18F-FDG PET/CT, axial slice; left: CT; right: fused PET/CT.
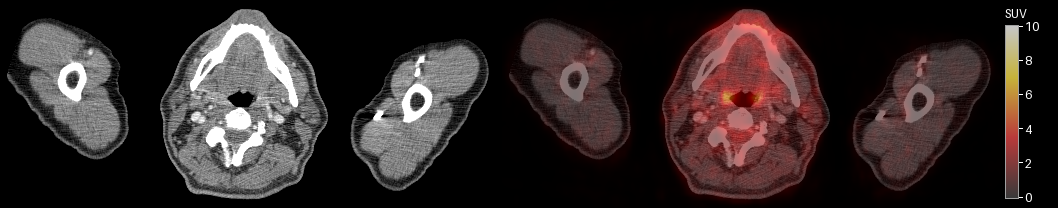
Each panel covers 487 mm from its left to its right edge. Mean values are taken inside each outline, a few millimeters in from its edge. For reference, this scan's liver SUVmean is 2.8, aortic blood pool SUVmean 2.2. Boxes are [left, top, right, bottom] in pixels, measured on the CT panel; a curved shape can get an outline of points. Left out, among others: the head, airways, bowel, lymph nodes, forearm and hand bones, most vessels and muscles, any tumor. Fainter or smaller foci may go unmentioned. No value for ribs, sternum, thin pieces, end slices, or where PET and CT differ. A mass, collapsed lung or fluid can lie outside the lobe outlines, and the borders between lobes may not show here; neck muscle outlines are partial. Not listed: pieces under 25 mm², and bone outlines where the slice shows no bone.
Level of the upper cervical spine.
[{"structure": "left humerus", "location": "[402, 81, 431, 122]", "uptake": "SUVmean 0.6"}, {"structure": "right humerus", "location": "[58, 62, 85, 101]", "uptake": "SUVmean 0.5"}, {"structure": "cervical vertebrae (parts of two levels)", "location": "[226, 108, 250, 129] and outline 258,122 263,122 265,130 259,134 262,141 244,150 237,166 233,163 226,166 226,153 217,137 222,136 227,142 228,156 231,159 241,144 258,132 and [206, 128, 223, 146]", "uptake": "SUVmean 1.8"}]
Focal uptake at the level of the upper neck, right of the midline, in front of the spine, at [220, 90, 232, 103]: peak SUV 5.9 in this picture. There is a focus of increased uptake at the level of the upper neck, left of the midline, in front of the spine (peak SUV 5.1 in this picture), at [249, 90, 260, 103]. There is a focus of increased uptake at the level of the upper neck, over 4 cm in front of the spine (peak SUV 4.2 in this picture), at [249, 22, 265, 33].